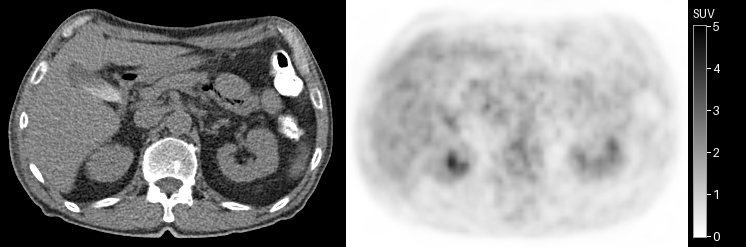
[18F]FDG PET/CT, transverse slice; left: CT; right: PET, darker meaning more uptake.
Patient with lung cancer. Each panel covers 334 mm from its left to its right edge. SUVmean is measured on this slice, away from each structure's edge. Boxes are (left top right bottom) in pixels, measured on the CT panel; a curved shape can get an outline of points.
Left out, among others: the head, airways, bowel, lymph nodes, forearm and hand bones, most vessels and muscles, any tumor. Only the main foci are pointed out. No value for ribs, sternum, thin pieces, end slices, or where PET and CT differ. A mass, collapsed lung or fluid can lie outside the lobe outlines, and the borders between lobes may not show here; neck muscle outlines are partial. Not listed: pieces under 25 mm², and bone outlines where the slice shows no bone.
The slice passes through the abdomen.
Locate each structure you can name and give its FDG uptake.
[{"structure": "gallbladder", "location": "(68 63 102 91)", "uptake": "SUVmean 1.4"}, {"structure": "left kidney", "location": "(217 128 278 181)", "uptake": "SUVmean 1.8"}, {"structure": "right kidney", "location": "(85 143 133 181)", "uptake": "SUVmean 2.3"}, {"structure": "liver", "location": "outline 86,28 98,29 105,39 181,46 187,51 162,64 107,62 95,70 88,70 73,62 67,68 69,81 74,86 92,91 103,105 115,112 119,125 115,133 85,155 76,169 70,190 60,191 43,176 31,154 28,144 30,109 54,57 74,35", "uptake": "SUVmean 1.6"}, {"structure": "pancreas", "location": "outline 183,71 204,72 206,81 190,87 177,85 166,90 147,90 142,94 147,99 140,96 140,88 149,88 165,75", "uptake": "SUVmean 1.4"}, {"structure": "spleen", "location": "(291 152 306 176)"}, {"structure": "stomach", "location": "(137 55 206 81)", "uptake": "SUVmean 1.1"}, {"structure": "aorta", "location": "(167 111 192 134)", "uptake": "SUVmean 1.7"}, {"structure": "inferior vena cava", "location": "(134 105 162 127)", "uptake": "SUVmean 1.6"}, {"structure": "portal and splenic vein", "location": "(143 89 161 98) and (177 86 192 93)"}, {"structure": "left deep back muscles", "location": "(176 202 246 228)", "uptake": "SUVmean 0.6"}, {"structure": "right deep back muscles", "location": "(93 199 161 224)", "uptake": "SUVmean 0.6"}, {"structure": "vertebrae (parts of two levels)", "location": "(143 137 196 204) and (153 192 184 221)", "uptake": "SUVmean 1.8"}, {"structure": "right ribs", "location": "(31 62 45 82) and (20 112 27 127) and (30 163 42 182) and (94 198 118 205) and (65 202 78 211)"}, {"structure": "left ribs", "location": "(311 89 321 107) and (313 148 321 167) and (271 199 287 210) and (223 203 250 209)"}]